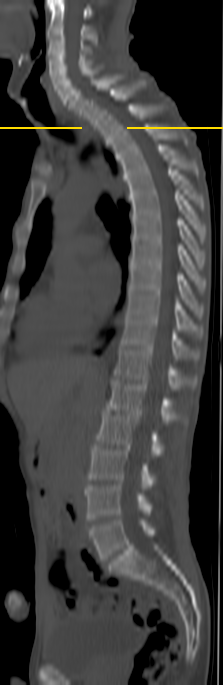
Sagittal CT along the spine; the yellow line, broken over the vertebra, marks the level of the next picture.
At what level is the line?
Level: T2.
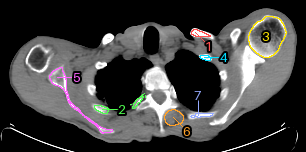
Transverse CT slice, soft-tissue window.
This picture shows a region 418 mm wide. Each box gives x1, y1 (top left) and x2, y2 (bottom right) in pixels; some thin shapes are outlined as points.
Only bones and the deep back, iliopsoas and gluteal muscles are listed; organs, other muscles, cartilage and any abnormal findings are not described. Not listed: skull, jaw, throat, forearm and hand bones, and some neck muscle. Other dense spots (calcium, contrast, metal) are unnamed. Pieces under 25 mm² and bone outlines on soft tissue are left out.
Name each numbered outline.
1: left clavicle
2: right 3rd rib
3: left humerus
4: left 1st rib
5: right scapula
6: left deep back muscles
7: left 4th rib
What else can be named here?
T2 vertebra: x1=146 y1=69 x2=169 y2=90
Part of T3: outline 165,91 177,105 162,111 162,130 158,113 153,107 148,106 140,110 137,108 148,95 155,103 162,105 167,98
Left 2nd rib: x1=219 y1=71 x2=225 y2=79
Left 3rd rib: x1=221 y1=89 x2=226 y2=99 and x1=170 y1=87 x2=176 y2=97
Right 1st rib: x1=96 y1=62 x2=106 y2=69
Right 2nd rib: x1=88 y1=85 x2=95 y2=94
Right clavicle: x1=103 y1=34 x2=112 y2=43
Right humerus: x1=26 y1=45 x2=49 y2=72
Left scapula: outline 247,45 264,60 254,66 252,80 224,122 212,124 214,119 220,118 229,110 239,96 243,84 240,55 and x1=231 y1=29 x2=239 y2=42 and x1=212 y1=111 x2=217 y2=116
Right deep back muscles: x1=134 y1=108 x2=157 y2=126